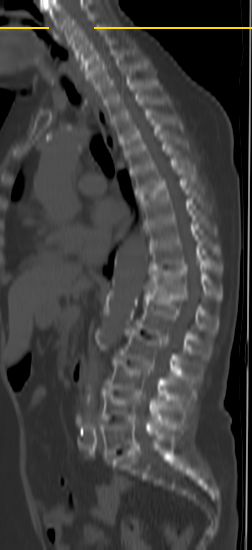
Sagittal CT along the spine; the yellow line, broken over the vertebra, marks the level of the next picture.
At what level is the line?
Level: C3.
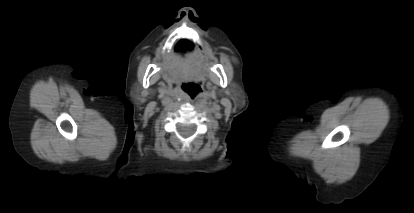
Axial CT, soft-tissue window.
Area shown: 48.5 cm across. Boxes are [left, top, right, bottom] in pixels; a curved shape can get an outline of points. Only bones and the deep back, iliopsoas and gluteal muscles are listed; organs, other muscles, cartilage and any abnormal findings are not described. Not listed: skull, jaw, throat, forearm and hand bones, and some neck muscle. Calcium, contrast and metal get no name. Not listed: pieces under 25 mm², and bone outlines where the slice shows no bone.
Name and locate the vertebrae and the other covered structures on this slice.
| Structure | Location |
|---|---|
| part of C2 | [181, 103, 192, 110] |
| C3 vertebra | [165, 111, 208, 132] |
| part of C4 | [176, 126, 201, 150] |
| left humerus | [323, 124, 350, 147] |
| right humerus | [56, 112, 76, 138] |